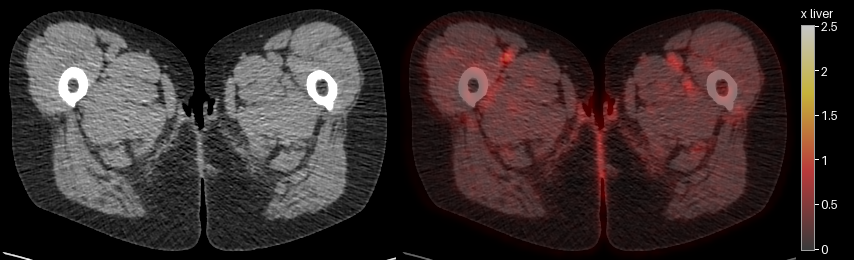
PET/CT with FDG, transverse slice; CT on the left, PET fused with CT on the right.
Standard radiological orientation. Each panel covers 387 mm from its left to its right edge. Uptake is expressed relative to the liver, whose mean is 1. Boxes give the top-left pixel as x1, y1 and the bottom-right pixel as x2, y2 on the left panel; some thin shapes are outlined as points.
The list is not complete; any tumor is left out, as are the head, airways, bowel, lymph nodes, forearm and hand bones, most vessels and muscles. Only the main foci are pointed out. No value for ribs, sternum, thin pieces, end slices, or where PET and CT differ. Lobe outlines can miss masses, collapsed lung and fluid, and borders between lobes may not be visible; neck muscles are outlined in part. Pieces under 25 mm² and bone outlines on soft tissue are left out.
Level of the upper thighs, below the pelvic bones.
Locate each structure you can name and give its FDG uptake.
Left gluteus maximus, x1=272 y1=125 x2=344 y2=217, mean uptake 0.2 times the liver's. Right gluteus maximus, x1=57 y1=130 x2=139 y2=214, mean uptake 0.2 times the liver's. The left femur is at x1=307 y1=69 x2=336 y2=109, mean uptake 0.3 times the liver's. Right femur x1=59 y1=66 x2=87 y2=106: mean uptake 0.3 times the liver's.